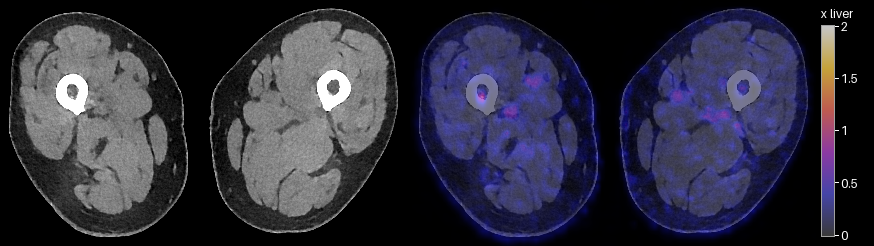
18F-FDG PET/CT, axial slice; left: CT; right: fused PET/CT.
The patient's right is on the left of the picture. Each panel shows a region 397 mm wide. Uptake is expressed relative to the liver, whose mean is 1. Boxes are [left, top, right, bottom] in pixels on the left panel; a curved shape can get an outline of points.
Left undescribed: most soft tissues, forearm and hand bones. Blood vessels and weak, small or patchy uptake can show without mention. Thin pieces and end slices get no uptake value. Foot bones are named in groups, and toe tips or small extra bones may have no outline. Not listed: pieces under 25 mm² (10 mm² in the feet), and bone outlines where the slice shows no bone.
Thighs.
The left femur is at [317, 68, 350, 110], about 0.2 x liver. Right femur [55, 72, 88, 113]: about 0.3 x liver.